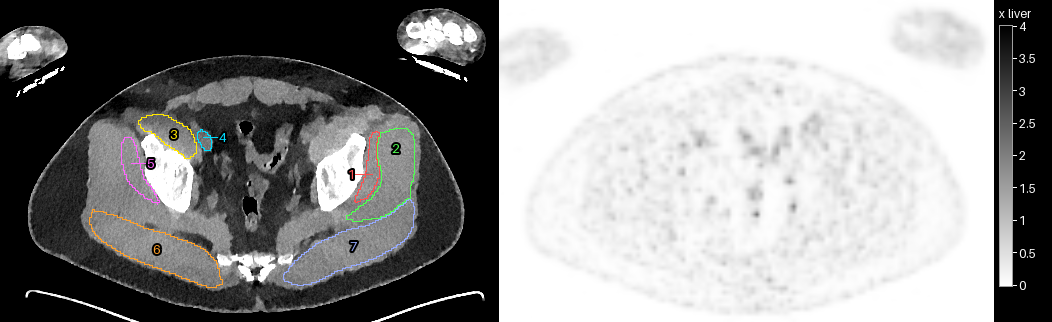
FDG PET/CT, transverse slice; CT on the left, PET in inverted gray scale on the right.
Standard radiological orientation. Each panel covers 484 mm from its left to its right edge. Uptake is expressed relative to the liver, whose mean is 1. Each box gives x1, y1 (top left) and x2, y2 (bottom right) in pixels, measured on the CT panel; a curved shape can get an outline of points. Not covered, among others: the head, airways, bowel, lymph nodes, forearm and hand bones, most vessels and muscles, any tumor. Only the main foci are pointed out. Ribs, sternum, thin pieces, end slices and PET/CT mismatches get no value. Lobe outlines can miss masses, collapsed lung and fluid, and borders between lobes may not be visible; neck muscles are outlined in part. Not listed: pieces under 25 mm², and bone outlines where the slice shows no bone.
Pelvis.
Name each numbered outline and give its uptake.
1: left gluteus minimus, mean uptake 0.3 times the liver's
2: left gluteus medius, mean uptake 0.3 times the liver's
3: right iliopsoas, mean uptake 0.3 times the liver's
4: right external iliac vein
5: right gluteus minimus, mean uptake 0.3 times the liver's
6: right gluteus maximus, mean uptake 0.2 times the liver's
7: left gluteus maximus, mean uptake 0.2 times the liver's
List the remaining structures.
Left external iliac or femoral artery: x1=315 y1=117 x2=325 y2=127
Right external iliac or femoral artery: x1=191 y1=122 x2=199 y2=133
Left external iliac or femoral vein: x1=301 y1=123 x2=317 y2=142
Right gluteus medius: x1=89 y1=134 x2=139 y2=218; mean uptake 0.3 times the liver's
Left iliopsoas: x1=309 y1=109 x2=370 y2=158; mean uptake 0.3 times the liver's
Left ilium and acetabulum: x1=316 y1=133 x2=364 y2=212; mean uptake 0.3 times the liver's
Right ilium and acetabulum: x1=143 y1=134 x2=192 y2=212; mean uptake 0.3 times the liver's
Sacrum: x1=218 y1=254 x2=292 y2=281; mean uptake 0.4 times the liver's